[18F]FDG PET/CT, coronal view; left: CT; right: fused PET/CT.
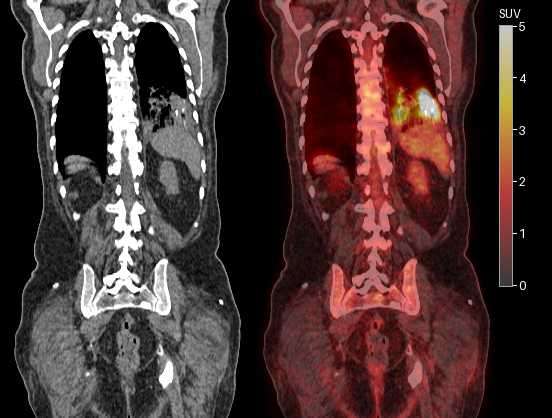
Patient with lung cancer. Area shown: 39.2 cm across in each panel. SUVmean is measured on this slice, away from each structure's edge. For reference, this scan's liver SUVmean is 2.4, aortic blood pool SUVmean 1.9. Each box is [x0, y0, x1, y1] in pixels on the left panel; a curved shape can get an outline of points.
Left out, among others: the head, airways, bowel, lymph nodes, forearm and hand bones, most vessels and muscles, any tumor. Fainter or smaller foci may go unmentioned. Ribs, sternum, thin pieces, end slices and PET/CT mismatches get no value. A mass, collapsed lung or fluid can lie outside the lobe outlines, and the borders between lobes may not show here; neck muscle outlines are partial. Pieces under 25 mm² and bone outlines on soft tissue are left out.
The plane lies in the back part of the trunk.
Structures:
Left kidney: [159, 159, 177, 192]; SUVmean 2.1, similar to the liver
Liver: [66, 156, 85, 171]
Left lower lobe: [137, 67, 163, 85]; SUVmean 1.1, below the liver
Right lower lobe: [55, 82, 106, 179]; SUVmean 0.8, well below the liver
Left upper lobe: [135, 22, 185, 93]; SUVmean 0.5, well below the liver
Right upper lobe: [59, 32, 105, 100]; SUVmean 0.5, well below the liver
Spleen: [151, 127, 199, 179]; SUVmean 2.2, similar to the liver
Left deep back muscles: [132, 234, 161, 273] and [121, 0, 138, 23]; SUVmean 0.8
Right deep back muscles: [85, 225, 116, 275] and [95, 0, 115, 29]; SUVmean 0.8
Left gluteus maximus: [181, 302, 226, 417]; SUVmean 0.6
Right gluteus maximus: [33, 292, 94, 417]; SUVmean 0.6
Left gluteus medius: [167, 264, 185, 303]; SUVmean 0.7
Right gluteus medius: [74, 270, 82, 293]
Left ilium: [153, 259, 169, 314]; SUVmean 1.9
Left ischium: [159, 362, 171, 387]; SUVmean 1.0
Left hip bone: [156, 345, 162, 355]
Right ilium: [81, 264, 94, 318]; SUVmean 1.8
Sacrum: [92, 279, 155, 314]; SUVmean 1.7
Left humerus: [192, 0, 199, 3]
Left scapula: outline 169,0 191,0 191,1 193,2 194,4 196,4 196,6 195,8 193,8 192,9 192,12 193,13 193,16 194,17 194,31 195,32 195,36 196,37 196,44 198,47 198,50 199,51 199,53 201,56 201,87 200,88 199,95 197,95 196,93 196,90 197,88 199,87 199,84 200,83 200,56 199,55 199,52 197,50 195,37 191,29 191,26 189,25 189,22 188,21 186,21 184,20 183,18 180,18 179,16 174,16 173,14 170,14 170,11 169,10; SUVmean 1.0
Right scapula: outline 27,0 41,0 39,2 39,10 45,27 48,30 52,30 58,22 61,26 60,29 54,31 50,36 51,55 50,61 47,66 47,74 50,85 48,85 46,80 46,64 50,46 49,39 37,20 33,9 28,5; SUVmean 0.8
Vertebrae (parts of 17 levels): [115, 0, 119, 6] and [116, 13, 120, 20] and [132, 13, 140, 23] and [112, 22, 126, 31] and [101, 30, 116, 42] and [122, 32, 132, 38] and [109, 43, 113, 53] and [123, 45, 127, 59] and [109, 60, 130, 76] and [109, 79, 131, 93] and [111, 92, 133, 108] and [111, 107, 134, 123] and [112, 124, 136, 140] and [126, 141, 136, 158] and [111, 142, 121, 158] and [130, 159, 138, 173] and [113, 161, 119, 173] and [134, 182, 138, 192] and [115, 186, 120, 194] and [104, 199, 124, 231] and outline 136,201 143,206 144,211 143,213 137,213 132,217 134,230 133,228 130,228 129,225 131,227 132,226 130,212 133,204 and [134, 216, 140, 230] and [113, 217, 118, 230] and [115, 225, 136, 248] and [148, 227, 152, 233] and [139, 240, 140, 245] and [119, 244, 133, 263] and outline 123,261 125,262 126,271 129,274 135,274 136,280 130,275 115,276 112,279 110,286 107,282 107,276 116,274 121,269; SUVmean 1.9
Right ribs: [69, 21, 87, 36] and [92, 30, 100, 36] and [102, 43, 107, 51] and [59, 45, 67, 55] and [105, 58, 109, 66] and [55, 62, 63, 72] and [106, 75, 108, 81] and [53, 79, 59, 87] and [52, 96, 58, 106] and [108, 105, 110, 111] and [51, 114, 55, 125] and [108, 122, 110, 130] and [50, 135, 54, 149] and [108, 144, 111, 153] and [54, 161, 56, 173] and [108, 165, 111, 173] and [60, 186, 64, 196] and [74, 212, 78, 218]
Left ribs: [141, 15, 157, 21] and [160, 21, 177, 40] and [133, 30, 138, 35] and [128, 43, 133, 51] and [178, 49, 185, 59] and [129, 56, 132, 66] and [184, 64, 190, 74] and [186, 81, 192, 89] and [189, 94, 194, 104] and [193, 111, 197, 123] and [198, 133, 202, 145] and [139, 142, 140, 149] and [202, 159, 204, 171] and [140, 163, 142, 173] and [200, 186, 202, 198] and [194, 221, 196, 226]
There is a focus of increased uptake in the chest, left of the midline (peak above SUV 5, the top of the scale), at [167, 88, 190, 119]. Focal uptake in the chest, left of the midline, at [144, 96, 156, 123]: peak SUV 4.8 in this picture.